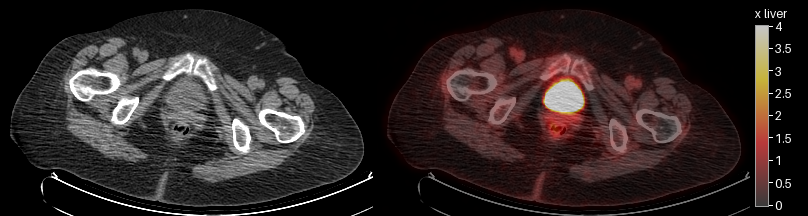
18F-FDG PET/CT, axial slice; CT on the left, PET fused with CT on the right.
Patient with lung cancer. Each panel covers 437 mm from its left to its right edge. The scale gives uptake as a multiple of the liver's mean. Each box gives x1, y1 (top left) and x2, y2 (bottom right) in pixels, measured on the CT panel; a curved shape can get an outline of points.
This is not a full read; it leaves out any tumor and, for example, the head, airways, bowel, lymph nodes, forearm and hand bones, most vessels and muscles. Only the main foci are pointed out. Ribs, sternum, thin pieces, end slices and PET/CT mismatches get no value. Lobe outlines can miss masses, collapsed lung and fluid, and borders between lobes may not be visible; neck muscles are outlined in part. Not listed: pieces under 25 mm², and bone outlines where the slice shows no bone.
The slice passes through the pelvis.
Urinary bladder, x1=166 y1=76 x2=205 y2=105, peak over 4 x liver, where the scale ends. Left femoral artery at x1=258 y1=80 x2=263 y2=86. Right femoral artery at x1=133 y1=48 x2=138 y2=55. Left femoral vein at x1=248 y1=77 x2=256 y2=86. Right femoral vein at x1=138 y1=51 x2=147 y2=61. Left gluteus maximus x1=194 y1=149 x2=291 y2=180: mean uptake 0.3 times the liver's. Right gluteus maximus, x1=67 y1=107 x2=142 y2=160, mean uptake 0.3 times the liver's. Left iliopsoas: x1=264 y1=91 x2=280 y2=106. The right iliopsoas is at x1=107 y1=53 x2=127 y2=70, mean uptake 0.4 times the liver's. Left ischium, x1=232 y1=119 x2=250 y2=153, mean uptake 0.4 times the liver's. Left pubic bone x1=194 y1=59 x2=215 y2=89: mean uptake 0.7 times the liver's. Right ischium, x1=111 y1=97 x2=138 y2=124, mean uptake 0.5 times the liver's. The right pubic bone is at x1=163 y1=54 x2=193 y2=80, mean uptake 0.9 times the liver's. The left femur is at x1=259 y1=108 x2=304 y2=142, mean uptake 0.2 times the liver's. Right femur, x1=70 y1=69 x2=120 y2=100, mean uptake 0.3 times the liver's.